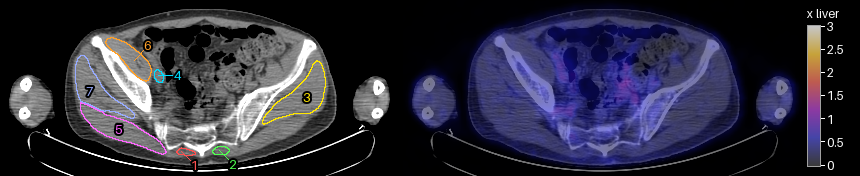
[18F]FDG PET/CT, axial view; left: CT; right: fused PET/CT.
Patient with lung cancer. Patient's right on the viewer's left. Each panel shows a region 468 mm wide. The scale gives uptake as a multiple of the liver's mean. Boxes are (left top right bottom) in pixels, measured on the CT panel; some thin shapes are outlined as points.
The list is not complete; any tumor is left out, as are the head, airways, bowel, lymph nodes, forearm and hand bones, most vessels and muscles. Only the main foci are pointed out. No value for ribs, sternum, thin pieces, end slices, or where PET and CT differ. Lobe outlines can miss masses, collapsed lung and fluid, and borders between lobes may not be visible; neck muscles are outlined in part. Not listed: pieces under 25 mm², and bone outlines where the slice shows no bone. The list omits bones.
Pelvic level.
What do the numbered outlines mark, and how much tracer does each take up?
1: right deep back muscles
2: left deep back muscles
3: left gluteus medius, mean uptake 0.2 times the liver's
4: right iliac vein
5: right gluteus maximus, mean uptake 0.3 times the liver's
6: right iliopsoas, mean uptake 0.3 times the liver's
7: right gluteus medius, mean uptake 0.3 times the liver's
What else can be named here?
Right iliac artery: (150 57 158 68)
Left iliac vein: (244 79 255 89)
Left gluteus maximus: (241 119 303 151); mean uptake 0.3 times the liver's
Left gluteus minimus: (284 67 307 92)
Right gluteus minimus: outline 89,49 97,52 127,100 114,94 105,84 89,57; mean uptake 0.3 times the liver's
Left iliopsoas: (253 46 300 86); mean uptake 0.2 times the liver's